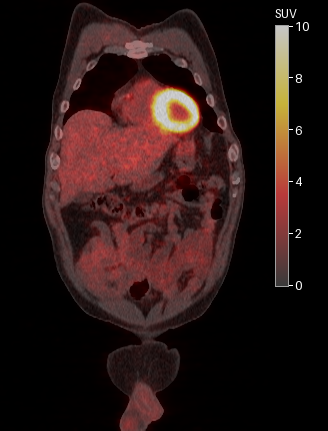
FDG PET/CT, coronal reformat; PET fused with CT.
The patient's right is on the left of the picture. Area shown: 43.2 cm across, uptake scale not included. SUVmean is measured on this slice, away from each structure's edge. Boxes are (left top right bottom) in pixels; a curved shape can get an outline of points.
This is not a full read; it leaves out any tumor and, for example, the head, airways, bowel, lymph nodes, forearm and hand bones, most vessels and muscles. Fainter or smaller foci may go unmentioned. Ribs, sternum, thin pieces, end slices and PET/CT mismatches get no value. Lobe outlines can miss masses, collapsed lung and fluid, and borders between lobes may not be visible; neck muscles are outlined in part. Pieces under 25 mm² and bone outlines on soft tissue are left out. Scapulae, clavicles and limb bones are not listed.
The plane lies in the front part of the trunk.
Outlined structures:
- Gallbladder: (73 189 92 203); SUVmean 1.0
- Liver: (58 111 178 207); SUVmean 2.4
- Right lower lobe: (63 112 70 123)
- Right middle lobe: (68 88 116 111); SUVmean 0.5
- Left upper lobe: outline 162,54 167,56 174,66 189,71 194,83 203,90 207,106 215,114 217,128 207,128 204,125 202,105 195,95 181,85 173,85 172,83 164,83 157,80 145,68 143,65 145,58 161,56; SUVmean 0.3
- Right upper lobe: (79 54 136 89); SUVmean 0.4
- Stomach: (174 142 194 170) and (131 171 163 190); SUVmean 1.6
- Myocardium: outline 168,90 179,90 189,96 197,105 199,121 194,128 178,130 159,113 157,108 158,99; above SUV 10, the top of the scale
- Right atrium: (112 99 121 108)
- Left ventricle: (167 96 194 126); SUVmean 5.4
- Right ventricle: (123 79 175 130); SUVmean 3.4
- Sternum: (124 39 150 57)
- Right ribs: (86 62 95 70) and (73 79 79 89) and (61 101 68 111) and (54 127 61 138) and (49 154 58 168)
- Left ribs: (182 60 186 66) and (194 73 201 85) and (206 96 213 106) and (218 116 225 128) and (229 144 237 158)